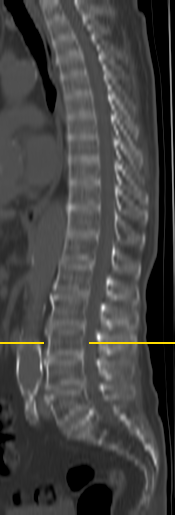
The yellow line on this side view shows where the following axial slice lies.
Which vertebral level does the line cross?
Level: L3.
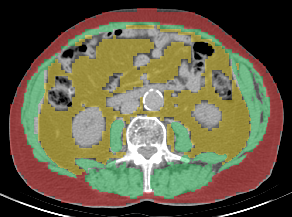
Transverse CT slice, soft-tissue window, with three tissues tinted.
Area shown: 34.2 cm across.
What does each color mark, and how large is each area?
Red: subcutaneous fat, 139 cm²
Yellow: visceral fat, 184 cm²
Green: skeletal muscle, 121 cm²